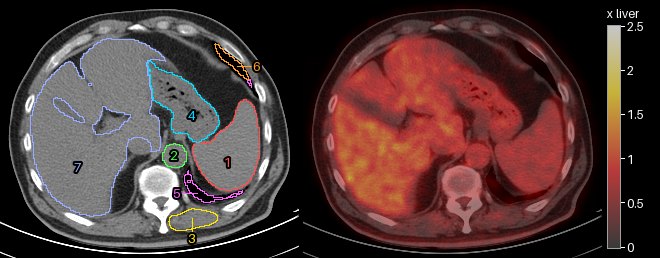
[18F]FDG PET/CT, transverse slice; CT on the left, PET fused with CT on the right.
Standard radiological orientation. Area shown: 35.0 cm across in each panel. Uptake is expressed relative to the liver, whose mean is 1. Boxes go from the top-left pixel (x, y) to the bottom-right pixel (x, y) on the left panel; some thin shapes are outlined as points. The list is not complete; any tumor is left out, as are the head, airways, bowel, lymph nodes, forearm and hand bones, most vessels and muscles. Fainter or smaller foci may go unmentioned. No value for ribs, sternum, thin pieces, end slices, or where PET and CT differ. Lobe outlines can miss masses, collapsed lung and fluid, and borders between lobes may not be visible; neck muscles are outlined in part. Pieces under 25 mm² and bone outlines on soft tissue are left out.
Lower chest and upper abdomen.
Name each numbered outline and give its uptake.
1: spleen, about 0.7 x liver
2: aorta, about 0.8 x liver
3: left paraspinal muscles, about 0.4 x liver
4: stomach with its contents, about 0.8 x liver
5: lower lobe of the left lung
6: upper lobe of the left lung
7: liver, mean uptake on this slice 1.0 times the whole liver's mean
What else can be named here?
Right adrenal: (121, 156) to (133, 170)
Gallbladder: outline (56, 98) (67, 104) (83, 121) (74, 119) (72, 116) (61, 111) (54, 103) (54, 99)
IVC: (128, 138) to (150, 153); about 0.8 x liver
Portal or splenic vein: (103, 116) to (122, 132)
Right paraspinal muscles: (107, 213) to (157, 233); about 0.4 x liver
Vertebrae (parts of two levels): (142, 166) to (177, 207) and outline (174, 205) (176, 205) (176, 207) (167, 214) (164, 220) (167, 230) (163, 233) (160, 231) (161, 220) (155, 214) (148, 212) (146, 208) (156, 209) (162, 212)
Right ribs: (51, 57) to (55, 64) and (25, 95) to (33, 112) and (24, 134) to (30, 150) and (31, 170) to (41, 190) and (65, 213) to (93, 225)
Left ribs: (225, 45) to (243, 61) and (255, 84) to (264, 101) and (265, 122) to (270, 141) and (258, 159) to (268, 179) and (222, 200) to (244, 211)